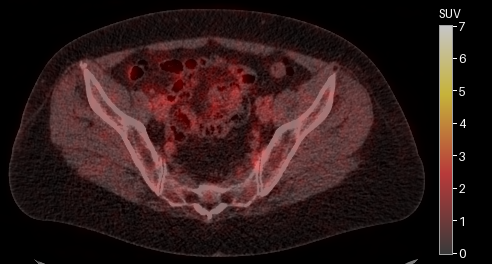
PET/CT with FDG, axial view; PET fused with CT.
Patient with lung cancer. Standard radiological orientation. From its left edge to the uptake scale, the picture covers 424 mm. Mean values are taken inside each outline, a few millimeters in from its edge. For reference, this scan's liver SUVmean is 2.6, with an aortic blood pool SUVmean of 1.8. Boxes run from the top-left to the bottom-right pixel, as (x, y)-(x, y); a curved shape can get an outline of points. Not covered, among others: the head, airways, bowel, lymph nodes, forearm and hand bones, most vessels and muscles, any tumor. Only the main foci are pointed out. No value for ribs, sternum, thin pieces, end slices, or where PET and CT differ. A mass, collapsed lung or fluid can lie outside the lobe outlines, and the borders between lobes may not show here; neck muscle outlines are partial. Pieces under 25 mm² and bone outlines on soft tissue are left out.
Pelvic level.
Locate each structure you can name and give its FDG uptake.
On this slice:
- Left iliac artery: (264, 95)-(272, 103)
- Right iliac artery: (153, 96)-(163, 105)
- Left iliac vein: (258, 104)-(270, 122)
- Right iliac vein: (153, 106)-(167, 118)
- Left gluteus maximus: outline (345, 159) (352, 161) (354, 168) (338, 182) (301, 199) (258, 211) (291, 181); SUVmean 0.6
- Right gluteus maximus: outline (65, 149) (87, 153) (120, 167) (157, 196) (166, 208) (153, 209) (134, 202) (81, 174) (65, 160) (62, 155); SUVmean 0.7
- Left gluteus medius: outline (355, 87) (363, 90) (369, 107) (369, 125) (363, 138) (344, 154) (294, 171) (299, 156) (315, 139) (347, 120); SUVmean 0.8
- Right gluteus medius: outline (56, 92) (64, 93) (70, 111) (79, 121) (123, 150) (132, 163) (124, 165) (90, 149) (59, 145) (50, 128) (51, 99); SUVmean 0.7
- Left gluteus minimus: outline (341, 79) (347, 79) (354, 86) (341, 122) (307, 140) (308, 133) (335, 106) (335, 87); SUVmean 0.8
- Right gluteus minimus: outline (74, 75) (80, 78) (87, 105) (115, 130) (120, 138) (118, 142) (74, 111) (68, 97) (68, 83); SUVmean 0.7
- Left iliopsoas: (271, 69)-(328, 122); SUVmean 0.8
- Right iliopsoas: (94, 70)-(150, 120); SUVmean 0.8
- Left ilium: outline (333, 73) (334, 92) (329, 112) (301, 139) (277, 183) (267, 194) (261, 195) (259, 161) (262, 152) (282, 124) (297, 118) (313, 103); SUVmean 1.1
- Right ilium: outline (81, 63) (86, 64) (84, 68) (92, 73) (107, 97) (122, 112) (143, 124) (163, 167) (157, 192) (145, 182) (122, 136) (88, 102); SUVmean 1.0
- Sacrum: outline (256, 161) (260, 194) (247, 206) (228, 205) (211, 215) (209, 222) (207, 215) (196, 211) (193, 206) (170, 205) (159, 192) (165, 167) (169, 173) (167, 177) (178, 187) (197, 189) (201, 184) (212, 184) (227, 189) (244, 183); SUVmean 1.0